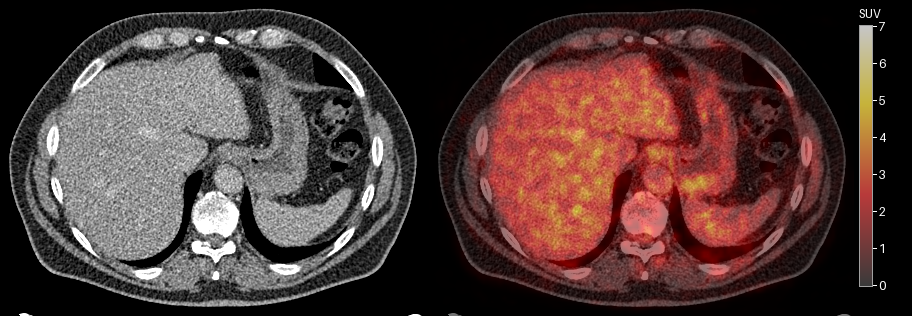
FDG PET/CT, axial view; CT on the left, PET fused with CT on the right.
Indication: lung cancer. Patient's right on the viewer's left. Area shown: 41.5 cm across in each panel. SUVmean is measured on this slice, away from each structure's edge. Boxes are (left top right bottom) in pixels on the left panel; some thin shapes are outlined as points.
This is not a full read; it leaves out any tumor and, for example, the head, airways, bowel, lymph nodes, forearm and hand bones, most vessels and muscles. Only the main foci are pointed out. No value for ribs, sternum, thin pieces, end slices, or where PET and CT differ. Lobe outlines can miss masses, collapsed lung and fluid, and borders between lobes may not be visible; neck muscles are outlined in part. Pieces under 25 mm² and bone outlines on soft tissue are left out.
Level of the lung bases and upper abdomen.
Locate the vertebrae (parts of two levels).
At (194 205 237 237) and (192 245 234 261) and (212 271 217 278).
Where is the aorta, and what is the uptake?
At (214 165 242 193); SUVmean 2.4.
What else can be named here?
Right ribs: outline 96,60 98,60 96,62 96,67 99,68 98,72 82,87 72,92 74,83 83,71 and (48 128 58 155) and (52 179 62 202) and (72 228 98 256) and (136 268 161 278)
Right lower lobe: outline 199,171 201,181 178,246 150,266 128,262 156,256 173,242 182,224 186,180
Right deep back muscles: (165 257 210 286); SUVmean 0.8
Stomach: (234 62 309 196); SUVmean 2.1; in or next to it: peak SUV 4.5 in this picture
Left lower lobe: outline 245,190 256,227 277,247 309,247 332,241 318,252 293,261 268,258 253,246 243,227 240,208; SUVmean 1.2
Inferior vena cava: (179 153 199 172); SUVmean 2.4
Spleen: (254 188 352 244); SUVmean 2.3
Liver: (57 54 252 258); SUVmean 2.8
Left deep back muscles: (222 257 270 287); SUVmean 1.1
Left upper lobe: (314 56 350 87)
Left ribs: outline 336,62 342,63 352,71 361,85 364,96 357,95 353,86 340,73 and (373 137 381 165) and (362 186 373 210) and (326 230 352 256) and (269 263 298 273)